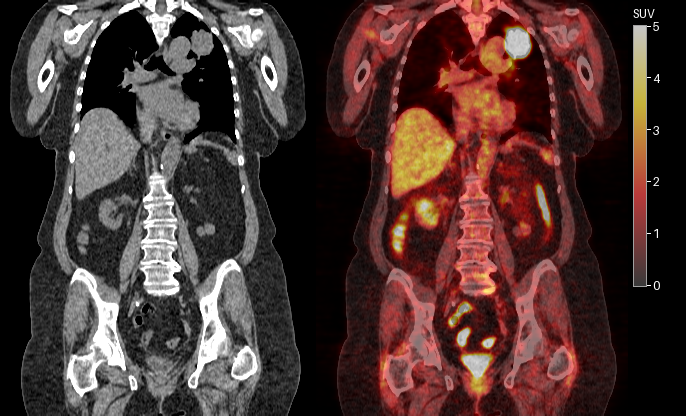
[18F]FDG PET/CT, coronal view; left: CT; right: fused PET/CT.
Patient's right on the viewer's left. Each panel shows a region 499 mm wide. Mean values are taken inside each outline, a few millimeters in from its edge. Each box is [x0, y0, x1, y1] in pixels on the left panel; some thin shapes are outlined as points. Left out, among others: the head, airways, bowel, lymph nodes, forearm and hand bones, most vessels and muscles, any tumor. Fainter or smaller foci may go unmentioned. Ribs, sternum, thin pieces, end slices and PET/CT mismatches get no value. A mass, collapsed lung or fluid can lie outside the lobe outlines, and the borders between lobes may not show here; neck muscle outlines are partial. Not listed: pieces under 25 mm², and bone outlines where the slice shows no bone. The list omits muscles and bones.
The plane lies in the middle of the trunk.
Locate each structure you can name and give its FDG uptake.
| Structure | Location | Uptake |
|---|---|---|
| right adrenal gland | [131, 156, 135, 170] | - |
| urinary bladder | [146, 356, 172, 366] | peak above SUV 5, the top of the scale |
| right kidney | [98, 199, 121, 229] | SUVmean 3.3, similar to the liver |
| liver | [75, 109, 140, 200] | SUVmean 3.0 |
| left lower lobe | [185, 88, 234, 141] | SUVmean 0.5, well below the liver |
| right lower lobe | [80, 92, 134, 125] | SUVmean 0.5, well below the liver |
| right middle lobe | [82, 81, 128, 98] | SUVmean 0.6, well below the liver |
| left upper lobe | [182, 36, 231, 96] and [171, 13, 197, 36] and [188, 54, 190, 57] | SUVmean 0.6, well below the liver |
| right upper lobe | [83, 11, 154, 87] | SUVmean 0.6, well below the liver |
| spleen | outline 195,137 201,137 204,141 213,142 216,146 221,146 222,148 226,148 227,150 229,150 230,152 235,152 236,164 232,164 224,155 223,150 219,149 215,145 200,145 199,143 190,145 190,142 | SUVmean 2.4, below the liver |
| stomach | [185, 146, 196, 153] | - |
| myocardium | [177, 101, 198, 130] | SUVmean 1.7, below the liver |
| left atrium | [140, 82, 184, 121] | SUVmean 2.5, below the liver |
| right atrium | [140, 111, 152, 125] | - |
| left ventricle | [182, 111, 185, 119] | - |
| aorta | [161, 137, 180, 175] and [169, 37, 189, 59] | SUVmean 2.3, below the liver |
| right iliac vein | [130, 294, 137, 310] | - |
| inferior vena cava | [141, 120, 154, 141] | - |
| pulmonary artery | [126, 73, 154, 83] and [172, 60, 191, 72] | SUVmean 2.3, below the liver |
On PET there is increased uptake at [147, 356, 173, 378], in or next to the urinary bladder (peak above SUV 5, the top of the scale). Increased uptake in or close to the right kidney lies at [105, 202, 111, 209]; peak above SUV 5, the top of the scale.
There is a focus of increased uptake in the left lung field, in or next to the left upper lobe (peak above SUV 5, the top of the scale), at [189, 28, 214, 57].
There is also increased uptake at [221, 187, 232, 220], [140, 304, 152, 316], [78, 227, 86, 235] and [79, 244, 82, 248] (highest among them: peak above SUV 5, the top of the scale), outside the named organs. Uptake is also increased at [141, 328, 152, 344] and [167, 339, 176, 346] (highest among them: peak above SUV 5, the top of the scale).